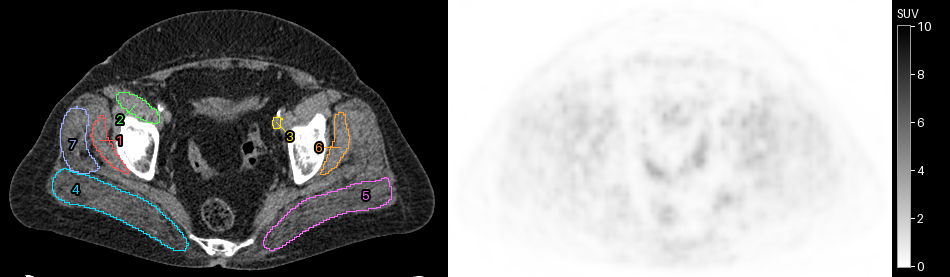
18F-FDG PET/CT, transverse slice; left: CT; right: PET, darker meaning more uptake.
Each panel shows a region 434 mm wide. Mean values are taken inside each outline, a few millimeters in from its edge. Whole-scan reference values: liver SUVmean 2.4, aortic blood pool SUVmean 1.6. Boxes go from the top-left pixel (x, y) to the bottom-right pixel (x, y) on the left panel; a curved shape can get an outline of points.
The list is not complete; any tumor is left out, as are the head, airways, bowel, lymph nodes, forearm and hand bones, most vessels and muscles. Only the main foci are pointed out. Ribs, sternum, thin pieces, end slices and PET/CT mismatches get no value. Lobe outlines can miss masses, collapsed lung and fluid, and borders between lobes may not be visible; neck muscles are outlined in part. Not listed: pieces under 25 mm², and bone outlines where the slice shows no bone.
Pelvis.
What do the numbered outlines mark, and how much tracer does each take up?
1: right gluteus minimus, SUVmean 1.0
2: right iliopsoas, SUVmean 1.1
3: left external iliac or femoral vein
4: right gluteus maximus, SUVmean 0.6
5: left gluteus maximus, SUVmean 0.6
6: left gluteus minimus, SUVmean 1.0
7: right gluteus medius, SUVmean 0.8
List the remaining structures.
Left external iliac or femoral artery: (277, 108) to (285, 116)
Right external iliac or femoral artery: (158, 103) to (163, 110)
Right external iliac or femoral vein: (163, 111) to (171, 122)
Left gluteus medius: (315, 111) to (385, 190); SUVmean 0.9
Left iliopsoas: (281, 92) to (329, 128); SUVmean 1.3
Left ilium and acetabulum: (288, 114) to (326, 184); SUVmean 1.5
Right ilium and acetabulum: (116, 116) to (158, 179); SUVmean 1.2
Sacrum: (190, 236) to (252, 255); SUVmean 1.0